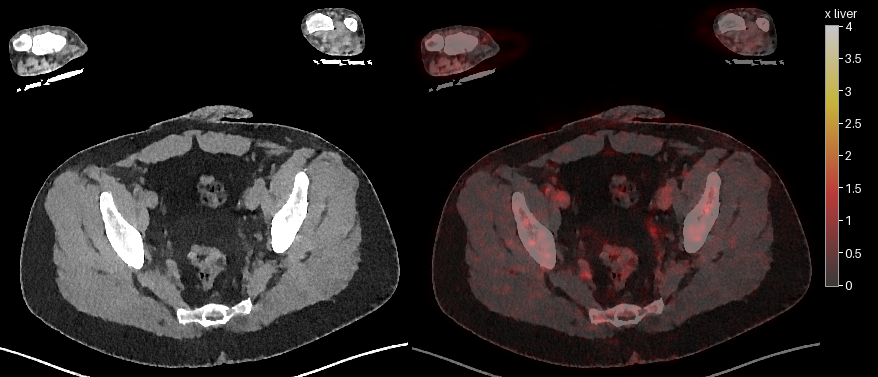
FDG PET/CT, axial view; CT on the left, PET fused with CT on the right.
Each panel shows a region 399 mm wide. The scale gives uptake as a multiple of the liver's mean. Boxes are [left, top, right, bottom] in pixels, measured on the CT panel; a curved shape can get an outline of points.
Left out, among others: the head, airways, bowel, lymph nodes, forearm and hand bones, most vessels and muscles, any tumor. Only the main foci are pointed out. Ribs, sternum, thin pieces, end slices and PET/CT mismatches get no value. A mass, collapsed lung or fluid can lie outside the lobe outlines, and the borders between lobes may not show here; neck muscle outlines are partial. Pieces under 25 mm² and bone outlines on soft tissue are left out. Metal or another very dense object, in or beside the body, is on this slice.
The slice passes through the pelvis.
[{"structure": "left external iliac artery", "location": "[255, 178, 265, 190]"}, {"structure": "right external iliac artery", "location": "[133, 186, 142, 194]"}, {"structure": "left external iliac vein", "location": "[244, 186, 258, 210]", "uptake": "mean uptake 0.7 times the liver's"}, {"structure": "right external iliac vein", "location": "[143, 192, 157, 207]"}, {"structure": "left gluteus maximus", "location": "[252, 240, 357, 324]", "uptake": "mean uptake 0.2 times the liver's"}, {"structure": "right gluteus maximus", "location": "[58, 254, 177, 334]", "uptake": "mean uptake 0.2 times the liver's"}, {"structure": "left gluteus medius", "location": "[290, 163, 352, 260]", "uptake": "mean uptake 0.2 times the liver's"}, {"structure": "right gluteus medius", "location": "[49, 188, 98, 267]", "uptake": "mean uptake 0.2 times the liver's"}, {"structure": "left gluteus minimus", "location": "[301, 168, 326, 236]", "uptake": "mean uptake 0.2 times the liver's"}, {"structure": "right gluteus minimus", "location": "outline 82,189 89,189 94,194 101,231 120,262 102,254 90,239 82,220", "uptake": "mean uptake 0.3 times the liver's"}, {"structure": "left iliopsoas", "location": "[259, 151, 303, 213]", "uptake": "mean uptake 0.2 times the liver's"}, {"structure": "right iliopsoas", "location": "[98, 175, 146, 228]", "uptake": "mean uptake 0.2 times the liver's"}, {"structure": "left ilium", "location": "[271, 171, 307, 253]", "uptake": "mean uptake 0.5 times the liver's"}, {"structure": "right ilium", "location": "[99, 191, 143, 268]", "uptake": "mean uptake 0.5 times the liver's"}, {"structure": "sacrum", "location": "[177, 300, 250, 325]", "uptake": "mean uptake 0.5 times the liver's"}]